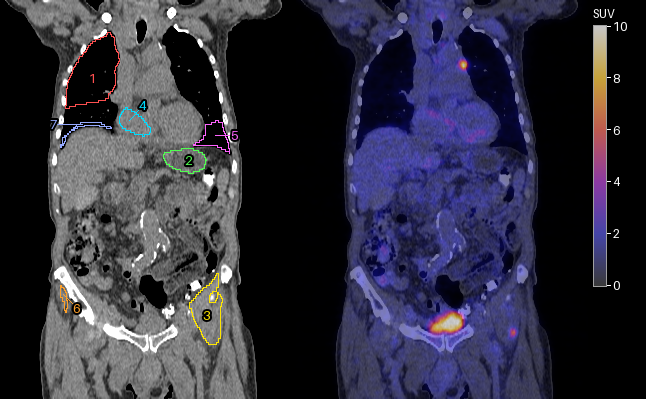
FDG PET/CT, coronal view; left: CT; right: fused PET/CT.
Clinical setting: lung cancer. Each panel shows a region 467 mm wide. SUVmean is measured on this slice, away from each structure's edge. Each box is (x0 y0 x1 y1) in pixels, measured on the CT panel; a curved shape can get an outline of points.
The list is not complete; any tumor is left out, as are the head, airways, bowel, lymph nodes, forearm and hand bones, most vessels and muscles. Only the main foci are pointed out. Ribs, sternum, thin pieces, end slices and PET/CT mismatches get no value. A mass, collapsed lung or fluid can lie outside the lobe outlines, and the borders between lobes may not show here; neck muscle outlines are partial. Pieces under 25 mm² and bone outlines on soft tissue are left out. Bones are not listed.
The plane lies in the middle of the trunk.
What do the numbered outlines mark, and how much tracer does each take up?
1: right upper lobe, SUVmean 0.5, well below the liver
2: stomach, SUVmean 1.1, below the liver
3: left iliopsoas, SUVmean 1.1 outside the focus
4: right atrium, SUVmean 1.7, similar to the liver
5: left lower lobe, SUVmean 0.7, below the liver
6: right gluteus minimus
7: right lower lobe
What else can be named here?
Liver: (57 127 143 213); SUVmean 1.6
Right middle lobe: (62 99 116 136); SUVmean 0.6, well below the liver
Left upper lobe: (162 26 221 123); SUVmean 0.6, well below the liver
Pancreas: (122 170 150 209); SUVmean 1.4, similar to the liver
Spleen: (217 167 228 188); SUVmean 1.2, below the liver
Myocardium: outline 175,101 190,103 200,116 200,134 195,141 187,145 175,145 161,138 159,134 159,127 173,139 187,139 192,134 194,120 191,112 185,108 172,108 170,105; SUVmean 1.6, similar to the liver
Left atrium: (151 107 167 125)
Left ventricle: (159 107 193 138); SUVmean 1.9, above the liver
Aorta: (141 208 167 246) and (142 45 162 65) and (153 103 157 104); SUVmean 1.4, similar to the liver
Left iliac or femoral artery: (178 303 187 312) and (159 240 168 248)
Right iliac or femoral artery: (137 244 157 267) and (109 303 114 312); SUVmean 1.6, similar to the liver
Left iliac or femoral vein: (174 309 191 344); SUVmean 1.4, similar to the liver
Right iliac or femoral vein: (111 309 119 321)
Inferior vena cava: (118 129 138 147); SUVmean 1.3, below the liver
Portal and splenic vein: (151 169 169 179) and (141 180 147 186) and (108 165 114 169)
Pulmonary artery: (135 66 171 93); SUVmean 1.3, below the liver
Right iliopsoas: (76 285 108 319) and (78 343 96 359); SUVmean 0.9
A focus of increased uptake lies in the chest, left of the midline, next to the left upper lobe and the pulmonary artery, at (161 58 172 70); peak SUV 9.8 in this picture. A focus of increased uptake lies in the left iliopsoas, at (214 330 218 334); peak SUV 6.1 in this picture. Focal uptake in the lower neck or upper chest, left of the midline, at (144 13 149 18): peak SUV 2.9 in this picture. Focal uptake in the chest, left of the midline, next to the aorta, at (144 43 147 46): peak SUV 2.8 in this picture.
There is increased uptake at (133 311 167 332) (peak above SUV 10, the top of the scale).